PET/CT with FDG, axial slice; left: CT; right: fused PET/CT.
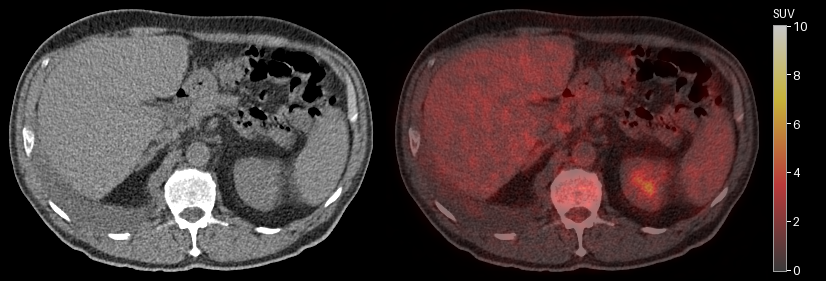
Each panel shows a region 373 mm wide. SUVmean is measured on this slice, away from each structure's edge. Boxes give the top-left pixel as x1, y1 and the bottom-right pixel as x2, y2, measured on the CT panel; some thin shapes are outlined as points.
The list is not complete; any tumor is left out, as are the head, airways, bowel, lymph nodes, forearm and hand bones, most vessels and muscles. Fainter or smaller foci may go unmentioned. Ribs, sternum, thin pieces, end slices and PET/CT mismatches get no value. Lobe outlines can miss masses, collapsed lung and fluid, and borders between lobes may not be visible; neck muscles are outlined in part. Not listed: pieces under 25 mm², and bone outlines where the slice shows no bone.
Abdominal level.
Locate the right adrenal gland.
At x1=135 y1=145 x2=162 y2=170.
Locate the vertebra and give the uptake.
At x1=165 y1=170 x2=224 y2=255; SUVmean about 2.8.
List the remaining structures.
Liver: x1=37 y1=34 x2=188 y2=200; SUVmean about 1.8
Left deep back muscles: x1=200 y1=225 x2=278 y2=258; SUVmean about 0.6
Right deep back muscles: x1=125 y1=231 x2=188 y2=260; SUVmean about 0.7
Left ribs: x1=326 y1=187 x2=341 y2=204 and x1=257 y1=227 x2=279 y2=233
Aorta: x1=186 y1=142 x2=210 y2=166; SUVmean about 1.4
Portal and splenic vein: x1=140 y1=105 x2=170 y2=117
Inferior vena cava: x1=154 y1=128 x2=177 y2=144; SUVmean about 1.3
Spleen: x1=292 y1=111 x2=348 y2=204; SUVmean about 1.7
Left kidney: x1=234 y1=158 x2=281 y2=209; SUVmean about 2.5
Right ribs: x1=23 y1=128 x2=33 y2=153 and x1=49 y1=201 x2=68 y2=220 and x1=108 y1=233 x2=128 y2=238
Pancreas: x1=186 y1=90 x2=236 y2=126; SUVmean about 1.4
Stomach: x1=183 y1=68 x2=216 y2=98; SUVmean about 1.3
On PET there is increased uptake at x1=249 y1=177 x2=267 y2=194, in or next to the left kidney (peak SUV 5.1 in this picture).